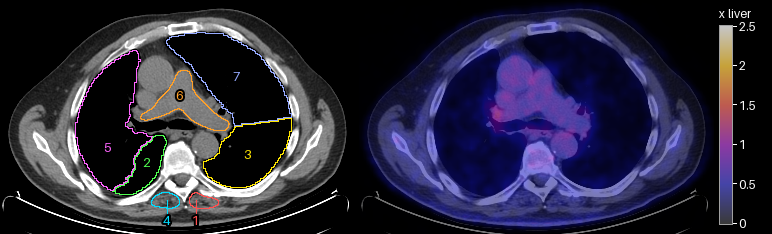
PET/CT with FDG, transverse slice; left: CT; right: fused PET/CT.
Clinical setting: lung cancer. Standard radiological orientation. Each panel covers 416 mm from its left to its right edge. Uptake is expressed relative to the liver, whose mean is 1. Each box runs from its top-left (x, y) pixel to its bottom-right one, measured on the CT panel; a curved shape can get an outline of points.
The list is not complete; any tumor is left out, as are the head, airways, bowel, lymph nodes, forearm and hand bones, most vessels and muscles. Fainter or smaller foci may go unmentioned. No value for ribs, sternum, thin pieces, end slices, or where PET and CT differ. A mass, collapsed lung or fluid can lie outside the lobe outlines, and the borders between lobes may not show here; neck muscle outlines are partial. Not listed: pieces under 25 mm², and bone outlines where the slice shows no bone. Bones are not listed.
Thoracic level.
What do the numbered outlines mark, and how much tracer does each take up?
1: left deep back muscles, mean uptake 0.4 times the liver's
2: right lower lobe, mean uptake 0.3 times the liver's
3: left lower lobe, mean uptake 0.2 times the liver's
4: right deep back muscles, mean uptake 0.4 times the liver's
5: right upper lobe, mean uptake 0.3 times the liver's
6: pulmonary artery, mean uptake 0.7 times the liver's
7: left upper lobe, mean uptake 0.2 times the liver's
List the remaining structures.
Aorta: (138, 56) to (172, 90) and (192, 131) to (218, 158); mean uptake 0.7 times the liver's